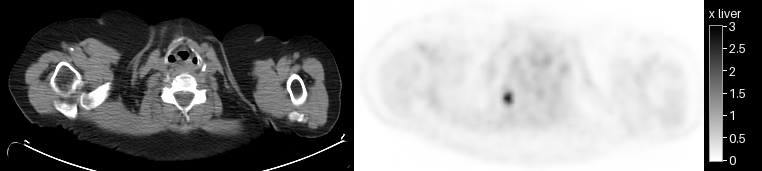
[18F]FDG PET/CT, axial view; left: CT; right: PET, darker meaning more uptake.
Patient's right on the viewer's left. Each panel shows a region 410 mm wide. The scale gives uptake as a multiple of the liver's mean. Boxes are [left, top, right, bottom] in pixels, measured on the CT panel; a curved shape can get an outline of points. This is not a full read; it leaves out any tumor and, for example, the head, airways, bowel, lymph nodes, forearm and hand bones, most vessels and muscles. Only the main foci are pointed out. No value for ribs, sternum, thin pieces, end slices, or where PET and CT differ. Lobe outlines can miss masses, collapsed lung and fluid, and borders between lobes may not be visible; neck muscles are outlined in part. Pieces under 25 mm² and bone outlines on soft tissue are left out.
Middle of the neck.
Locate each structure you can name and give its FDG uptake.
On this slice:
Left deep back muscles (part): [189, 105, 207, 124]; mean uptake 0.5 times the liver's
Right deep back muscles (part): [153, 105, 176, 125]; mean uptake 0.5 times the liver's
Right clavicle: [80, 84, 108, 107]
Left humerus: [287, 73, 305, 104]; mean uptake 0.2 times the liver's
Right humerus: [51, 61, 81, 98]; mean uptake 0.3 times the liver's
Left scapula: [292, 113, 301, 119]
Right scapula: [55, 92, 82, 115]
Cervical vertebrae (parts of two levels): [175, 74, 193, 83] and [162, 81, 205, 103]
A focus of increased uptake lies in the middle of the neck, right of the midline, beside the spine, at [149, 92, 157, 103]; peak uptake 2.7 times the liver's mean.